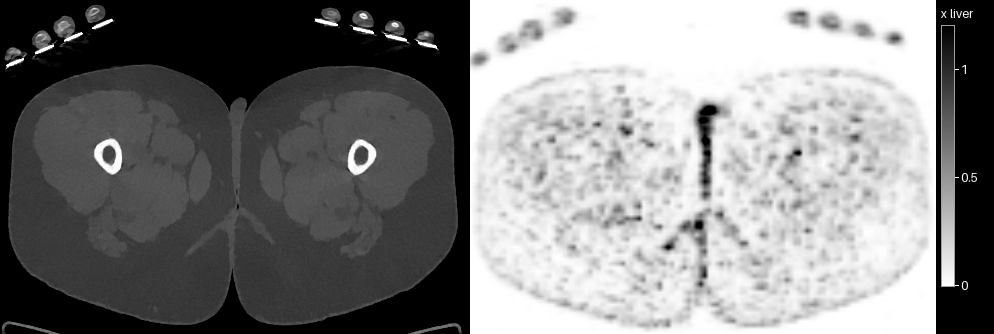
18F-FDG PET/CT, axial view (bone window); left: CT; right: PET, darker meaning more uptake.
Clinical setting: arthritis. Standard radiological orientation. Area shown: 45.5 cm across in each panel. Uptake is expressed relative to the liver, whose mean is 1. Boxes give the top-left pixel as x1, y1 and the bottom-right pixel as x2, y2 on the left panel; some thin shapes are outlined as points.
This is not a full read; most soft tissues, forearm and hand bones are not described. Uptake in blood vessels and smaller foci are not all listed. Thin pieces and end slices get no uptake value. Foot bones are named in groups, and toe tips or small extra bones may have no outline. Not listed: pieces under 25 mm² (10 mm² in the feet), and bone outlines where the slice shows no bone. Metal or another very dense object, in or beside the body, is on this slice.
The slice passes through the thighs.
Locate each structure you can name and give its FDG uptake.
[{"structure": "left femur", "location": "x1=347 y1=136 x2=377 y2=174", "uptake": "about 0.1 x liver"}, {"structure": "right femur", "location": "x1=93 y1=135 x2=123 y2=174", "uptake": "about 0.1 x liver"}]
Increased uptake between the thighs covers x1=227 y1=105 x2=247 y2=185 (peak above the display maximum of 1.2 x liver). Focal uptake between the thighs, at x1=224 y1=220 x2=232 y2=229: peak above the display maximum of 1.2 x liver.